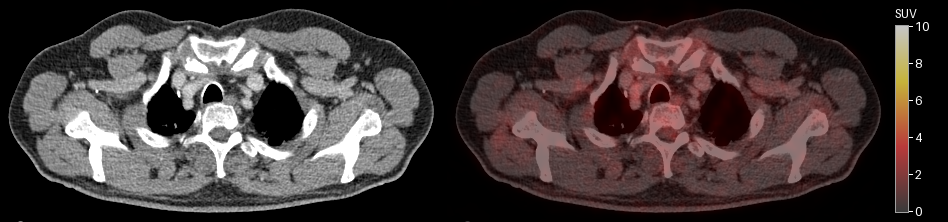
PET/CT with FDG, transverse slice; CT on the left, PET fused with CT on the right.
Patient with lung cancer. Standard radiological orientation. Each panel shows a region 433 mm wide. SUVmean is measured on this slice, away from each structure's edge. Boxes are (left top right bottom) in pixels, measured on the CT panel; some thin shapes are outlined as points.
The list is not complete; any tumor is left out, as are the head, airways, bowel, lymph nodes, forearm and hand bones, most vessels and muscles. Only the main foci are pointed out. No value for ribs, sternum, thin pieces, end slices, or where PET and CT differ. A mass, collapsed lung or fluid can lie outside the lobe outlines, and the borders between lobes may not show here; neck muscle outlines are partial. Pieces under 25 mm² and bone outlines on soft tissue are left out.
The slice passes through the thoracic inlet.
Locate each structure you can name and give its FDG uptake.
Upper lobe of the left lung (252 83 302 145): mean SUV 0.7. Upper lobe of the right lung, (147 84 193 134), mean SUV 0.7. Left paraspinal muscles, (226 151 256 177), mean SUV 0.8. Right paraspinal muscles (183 144 214 174): mean SUV 0.8. Left clavicle (232 47 258 71): mean SUV 1.5. Right clavicle (184 57 207 72): mean SUV 1.3. Left scapula outline 366,110 378,115 380,129 360,139 353,177 344,182 341,179 345,162 340,155 313,158 335,144: mean SUV 1.0. The right scapula is at outline 80,110 85,111 97,127 116,132 122,146 102,151 103,180 96,180 93,176 89,161 90,143 85,138 70,136 65,129 68,119, mean SUV 0.9. Sternum: (189 38 245 63). Vertebrae (parts of two levels), outline 217,103 233,107 237,123 233,128 212,126 206,134 217,143 240,137 239,142 223,155 222,176 218,176 217,157 210,146 202,140 184,145 187,138 203,133 204,112 and (231 132 240 137) and (241 143 256 156), mean SUV 1.8. The right ribs are at outline 164,58 168,60 166,79 160,84 156,93 152,94 150,99 144,103 144,94 151,90 160,77 and (138 129 166 146). The left ribs are at (266 57 290 86) and (303 111 316 136) and outline 249,137 271,149 288,154 277,159 261,153 256,150.